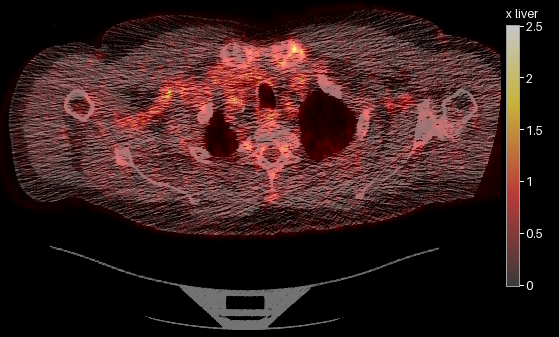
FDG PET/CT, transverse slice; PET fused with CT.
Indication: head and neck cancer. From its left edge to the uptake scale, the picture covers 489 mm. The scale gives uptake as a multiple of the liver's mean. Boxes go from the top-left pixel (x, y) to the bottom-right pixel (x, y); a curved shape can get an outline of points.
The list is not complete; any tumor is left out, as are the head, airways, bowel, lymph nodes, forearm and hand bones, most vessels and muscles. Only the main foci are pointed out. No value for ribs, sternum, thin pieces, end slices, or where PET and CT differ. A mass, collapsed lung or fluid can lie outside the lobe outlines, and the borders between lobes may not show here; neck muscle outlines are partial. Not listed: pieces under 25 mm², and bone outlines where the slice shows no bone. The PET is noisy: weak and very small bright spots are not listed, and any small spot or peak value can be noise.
Level of the thoracic inlet.
Structures:
- Left upper lobe: (299, 95) to (352, 157); mean uptake 0.2 times the liver's
- Right upper lobe: (210, 121) to (232, 153)
- Left thyroid lobe: (267, 71) to (281, 81)
- Right thyroid lobe: (258, 71) to (266, 78)
- Left deep back muscles: (278, 166) to (310, 199); mean uptake 0.4 times the liver's
- Right deep back muscles: (232, 165) to (267, 198); mean uptake 0.3 times the liver's
- Left clavicle: (280, 42) to (307, 68); mean uptake 1.1 times the liver's
- Right clavicle: (218, 44) to (247, 68); mean uptake 0.5 times the liver's
- Left humerus: (431, 89) to (477, 139); mean uptake 0.3 times the liver's
- Right humerus: (64, 88) to (94, 120); mean uptake 0.4 times the liver's
- Left scapula: (409, 100) to (442, 154) and (357, 180) to (375, 198) and (381, 173) to (393, 180); mean uptake 0.4 times the liver's
- Right scapula: outline (120, 146) (128, 148) (133, 163) (146, 177) (183, 190) (196, 202) (172, 188) (151, 183) (131, 166) (118, 164) (114, 151); mean uptake 0.5 times the liver's
- Sternum: (241, 42) to (287, 60)
- Vertebrae (parts of two levels): (255, 122) to (288, 139) and outline (265, 142) (285, 142) (291, 153) (299, 158) (277, 170) (272, 182) (267, 170) (259, 164) (238, 162) (252, 153) (258, 143); mean uptake 0.8 times the liver's
- Right ribs: (198, 104) to (212, 124) and (237, 140) to (252, 151) and (190, 146) to (210, 163)
- Left ribs: (318, 75) to (340, 98) and (356, 109) to (370, 139) and (290, 135) to (299, 147)